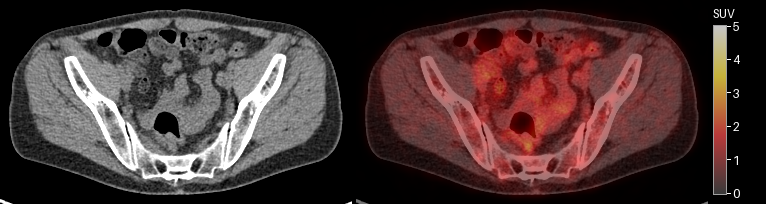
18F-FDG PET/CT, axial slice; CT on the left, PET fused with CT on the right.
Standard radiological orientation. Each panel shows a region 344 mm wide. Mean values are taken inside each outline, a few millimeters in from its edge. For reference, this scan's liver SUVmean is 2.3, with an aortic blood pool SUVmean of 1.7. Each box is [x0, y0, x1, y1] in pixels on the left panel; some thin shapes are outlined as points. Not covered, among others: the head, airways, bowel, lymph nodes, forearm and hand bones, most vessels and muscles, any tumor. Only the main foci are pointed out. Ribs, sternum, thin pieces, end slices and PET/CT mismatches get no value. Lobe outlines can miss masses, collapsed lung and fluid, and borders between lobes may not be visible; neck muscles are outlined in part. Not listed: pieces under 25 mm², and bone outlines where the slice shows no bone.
Pelvis.
Right external iliac artery: [116, 63, 124, 74]. The left external iliac vein is at [222, 72, 230, 88]. Right iliac vein at [122, 74, 130, 90]. Left gluteus maximus outline 308,121 313,121 315,128 304,140 268,154 234,173 233,169 240,160 257,144: SUVmean 0.5. The right gluteus maximus is at outline 37,118 67,127 98,144 130,169 136,179 79,151 52,142 40,133, SUVmean 0.6. The left gluteus medius is at [257, 52, 322, 136], SUVmean 0.7. Right gluteus medius outline 36,58 44,61 48,82 59,97 98,126 101,132 98,137 34,110 29,94 28,67: SUVmean 0.7. The left gluteus minimus is at outline 293,54 302,55 295,83 278,103 266,110 265,104 279,88, SUVmean 0.7. Right gluteus minimus outline 52,55 58,58 68,83 84,101 88,113 72,105 52,79 49,70 49,57: SUVmean 0.7. The left iliopsoas is at [228, 35, 284, 94], SUVmean 0.7. The right iliopsoas is at [63, 41, 121, 97], SUVmean 0.7. The left ilium is at outline 277,54 285,57 278,88 262,106 252,134 235,162 223,168 229,127 236,117 239,103 257,85, SUVmean 1.2. The right ilium is at outline 66,57 76,58 96,90 115,104 130,141 132,163 126,165 117,157 96,115 74,90 66,71, SUVmean 1.1. Sacrum, outline 128,124 146,151 166,157 201,154 216,142 222,127 227,124 222,167 214,168 212,177 179,177 176,182 162,176 143,177 134,162, SUVmean 1.2.